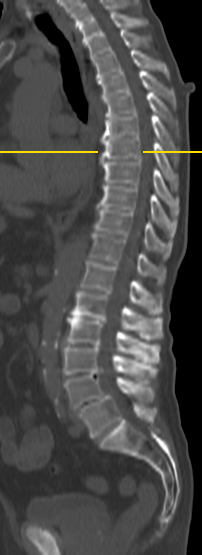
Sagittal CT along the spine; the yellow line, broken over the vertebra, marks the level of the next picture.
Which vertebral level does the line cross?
The slice is at T8.
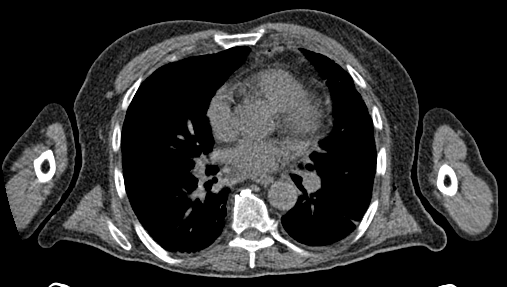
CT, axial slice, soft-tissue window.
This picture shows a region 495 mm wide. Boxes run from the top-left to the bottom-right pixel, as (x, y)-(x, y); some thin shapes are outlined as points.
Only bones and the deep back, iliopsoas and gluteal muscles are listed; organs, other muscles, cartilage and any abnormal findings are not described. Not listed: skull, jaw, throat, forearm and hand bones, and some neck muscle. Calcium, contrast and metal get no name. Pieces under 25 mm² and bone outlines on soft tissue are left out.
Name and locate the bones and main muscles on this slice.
The part of T7 is at (249, 253)-(254, 267). T8 vertebra: (232, 190)-(270, 233) and (229, 237)-(273, 250). Left 5th rib: (348, 66)-(365, 87). The left 6th rib is at (372, 108)-(380, 129). The left 7th rib is at (377, 150)-(385, 173). Left 8th rib: (354, 202)-(376, 241). Left 9th rib: (271, 224)-(301, 254). Right 5th rib at (123, 79)-(140, 109). Right 6th rib at (112, 126)-(119, 150). Right 7th rib at (115, 171)-(123, 198). The right 8th rib is at outline (137, 227) (142, 228) (146, 235) (165, 251) (167, 256) (179, 261) (169, 262) (152, 252) (138, 235). Sternum: (219, 31)-(260, 47). Left humerus at (437, 165)-(457, 196). Right humerus: (34, 151)-(54, 182). Right scapula: (109, 224)-(130, 249). Left deep back muscles: (258, 248)-(297, 264). Right deep back muscles: (212, 248)-(247, 266).